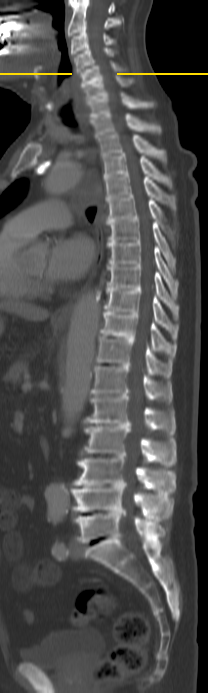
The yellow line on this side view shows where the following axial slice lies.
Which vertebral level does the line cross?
The line crosses the C5 vertebral body.
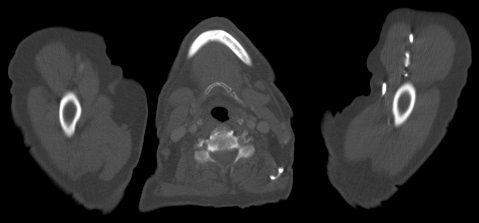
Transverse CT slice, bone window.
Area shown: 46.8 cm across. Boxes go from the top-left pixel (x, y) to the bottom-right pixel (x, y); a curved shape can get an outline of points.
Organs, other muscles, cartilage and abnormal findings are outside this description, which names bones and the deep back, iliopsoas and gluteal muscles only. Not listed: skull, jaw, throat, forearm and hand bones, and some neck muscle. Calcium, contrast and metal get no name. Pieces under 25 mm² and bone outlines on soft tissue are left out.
C5 vertebra: (195, 128) to (254, 161) and (195, 151) to (214, 161). Part of C6 at (199, 151) to (207, 155). The left humerus is at (391, 80) to (415, 127). Right humerus at (59, 91) to (81, 138). The left deep back muscles (part) are at (236, 167) to (249, 180).